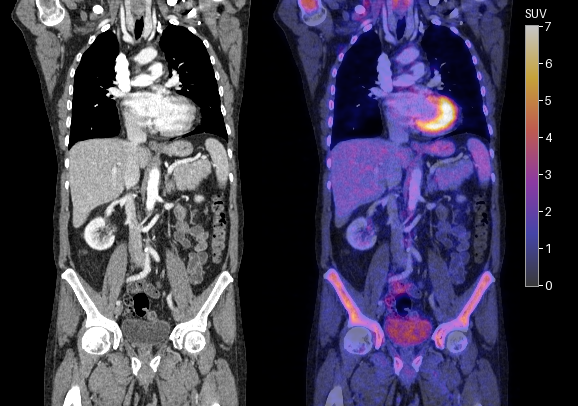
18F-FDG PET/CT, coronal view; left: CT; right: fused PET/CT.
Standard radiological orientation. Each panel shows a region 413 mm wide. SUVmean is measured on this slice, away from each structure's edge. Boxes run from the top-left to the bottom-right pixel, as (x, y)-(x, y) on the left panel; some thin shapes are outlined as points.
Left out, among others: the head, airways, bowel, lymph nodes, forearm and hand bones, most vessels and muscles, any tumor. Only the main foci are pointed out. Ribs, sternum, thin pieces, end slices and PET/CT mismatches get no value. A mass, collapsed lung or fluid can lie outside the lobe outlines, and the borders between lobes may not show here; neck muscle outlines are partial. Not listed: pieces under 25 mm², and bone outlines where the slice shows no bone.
The plane lies in the middle of the trunk.
[{"structure": "left adrenal gland", "location": "(163, 175)-(173, 193)"}, {"structure": "urinary bladder", "location": "(122, 319)-(169, 344)", "uptake": "peak SUV 4.2 in this picture"}, {"structure": "left kidney", "location": "(196, 196)-(202, 201)"}, {"structure": "right kidney", "location": "(84, 218)-(113, 249)", "uptake": "SUVmean 1.6"}, {"structure": "liver", "location": "(69, 138)-(128, 227) and (137, 146)-(148, 167)", "uptake": "SUVmean 1.9"}, {"structure": "left lower lobe", "location": "(184, 96)-(227, 139)", "uptake": "SUVmean 0.5"}, {"structure": "right lower lobe", "location": "(68, 99)-(119, 148)", "uptake": "SUVmean 0.5"}, {"structure": "right middle lobe", "location": "(73, 89)-(113, 103)"}, {"structure": "left upper lobe", "location": "(159, 24)-(218, 100)", "uptake": "SUVmean 0.4"}, {"structure": "right upper lobe", "location": "(74, 30)-(118, 95)", "uptake": "SUVmean 0.4"}, {"structure": "pancreas", "location": "(173, 159)-(209, 189)", "uptake": "SUVmean 1.6"}, {"structure": "spleen", "location": "(205, 138)-(228, 183)", "uptake": "SUVmean 2.3"}, {"structure": "stomach", "location": "(160, 140)-(192, 156)", "uptake": "SUVmean 2.5"}, {"structure": "left thyroid lobe", "location": "(143, 6)-(151, 37)", "uptake": "SUVmean 1.4"}, {"structure": "right thyroid lobe", "location": "(126, 7)-(133, 30)"}, {"structure": "myocardium", "location": "outline (171, 94) (183, 95) (195, 106) (195, 120) (189, 129) (179, 135) (163, 135) (156, 130) (156, 126) (166, 130) (176, 129) (184, 123) (187, 116) (184, 106) (179, 101) (168, 99)", "uptake": "SUVmean 4.9"}, {"structure": "left atrium", "location": "(126, 91)-(167, 124)", "uptake": "SUVmean 2.0"}, {"structure": "right atrium", "location": "(123, 109)-(142, 128)", "uptake": "SUVmean 1.6"}, {"structure": "left ventricle", "location": "(157, 100)-(186, 129)", "uptake": "SUVmean 4.5"}, {"structure": "aorta", "location": "(146, 168)-(158, 213) and (135, 48)-(156, 64)", "uptake": "SUVmean 1.9"}, {"structure": "left common iliac artery", "location": "(149, 249)-(158, 260)"}, {"structure": "left iliac artery", "location": "(167, 294)-(173, 308)"}, {"structure": "right iliac artery", "location": "outline (145, 252) (148, 252) (148, 266) (150, 267) (148, 272) (138, 278) (126, 279) (142, 271) (144, 268) and (116, 300)-(119, 304)"}, {"structure": "left external iliac vein", "location": "(172, 309)-(179, 320)"}, {"structure": "right iliac vein", "location": "(114, 305)-(122, 314)"}, {"structure": "right common iliac vein", "location": "(137, 260)-(141, 264)"}, {"structure": "inferior vena cava", "location": "(123, 123)-(145, 190) and (124, 192)-(142, 256)", "uptake": "SUVmean 1.3"}, {"structure": "portal and splenic vein", "location": "outline (196, 155) (204, 155) (205, 157) (202, 158) (199, 156) (194, 160) (186, 161) (185, 163) (179, 163) (171, 170) (170, 173) (168, 173) (168, 167) (173, 162) (178, 162) (194, 157) and (112, 166)-(115, 171)"}, {"structure": "pulmonary artery", "location": "(131, 62)-(161, 86)", "uptake": "SUVmean 1.5"}, {"structure": "left gluteus medius", "location": "(222, 288)-(233, 329)", "uptake": "SUVmean 0.9"}, {"structure": "right gluteus medius", "location": "(57, 292)-(68, 329)", "uptake": "SUVmean 1.0"}, {"structure": "left gluteus minimus", "location": "(212, 295)-(225, 333)", "uptake": "SUVmean 0.8"}, {"structure": "right gluteus minimus", "location": "(66, 284)-(80, 328)", "uptake": "SUVmean 1.0"}, {"structure": "left iliopsoas", "location": "(168, 254)-(216, 320) and (199, 343)-(214, 373)", "uptake": "SUVmean 0.9"}, {"structure": "right iliopsoas", "location": "outline (121, 244) (125, 248) (122, 283) (113, 302) (111, 316) (107, 318) (102, 316) (90, 299) (80, 283) (80, 279) (99, 292) (105, 281) (111, 255) and (80, 358)-(90, 374)", "uptake": "SUVmean 0.9"}, {"structure": "left ilium and acetabulum", "location": "outline (225, 270) (232, 279) (221, 291) (216, 303) (206, 315) (204, 329) (190, 329) (187, 331) (187, 334) (185, 333) (181, 338) (181, 348) (176, 348) (168, 339) (172, 330) (178, 324) (195, 318) (215, 289) (215, 284) (220, 274)", "uptake": "SUVmean 3.3"}, {"structure": "left pubic bone", "location": "(149, 355)-(159, 371)"}, {"structure": "right ilium and acetabulum", "location": "outline (66, 269) (73, 270) (87, 297) (101, 316) (116, 323) (122, 338) (116, 348) (113, 348) (114, 339) (109, 333) (103, 329) (88, 329) (90, 328) (86, 326) (86, 311) (78, 301) (72, 286) (62, 277) (62, 273)", "uptake": "SUVmean 3.3"}, {"structure": "right pubic bone", "location": "(132, 357)-(139, 374)"}, {"structure": "left clavicle", "location": "(168, 0)-(175, 5)"}, {"structure": "right clavicle", "location": "(93, 4)-(101, 13)"}, {"structure": "left femur", "location": "(184, 331)-(204, 352) and (211, 402)-(219, 405)", "uptake": "SUVmean 1.0"}, {"structure": "right femur", "location": "(82, 327)-(109, 354) and (63, 384)-(80, 405)", "uptake": "SUVmean 1.0"}, {"structure": "left humerus", "location": "(212, 0)-(221, 1)"}, {"structure": "right humerus", "location": "(36, 0)-(63, 25)", "uptake": "SUVmean 1.5 away from the focus"}, {"structure": "right ribs", "location": "(101, 24)-(108, 31) and (88, 36)-(94, 42) and (76, 52)-(80, 60) and (70, 69)-(73, 76) and (69, 85)-(72, 93) and (67, 100)-(71, 109) and (66, 117)-(70, 126) and (65, 136)-(68, 145) and (65, 159)-(68, 166) and (65, 181)-(67, 188)"}, {"structure": "left ribs", "location": "(170, 19)-(178, 23) and (188, 27)-(195, 32) and (203, 39)-(207, 46) and (210, 56)-(214, 62) and (215, 72)-(218, 79) and (218, 87)-(222, 95) and (220, 106)-(225, 114) and (226, 124)-(230, 133) and (228, 149)-(230, 157) and (229, 173)-(232, 180)"}]
Focal uptake in the right humerus, at (41, 0)-(49, 1): peak SUV 4.3 in this picture. There is a focus of increased uptake in the lower neck, near the midline, next to the right thyroid lobe (peak SUV 3.9 in this picture), at (129, 0)-(137, 8). There is a focus of increased uptake in the lower neck, near the midline, next to the left thyroid lobe (peak SUV 3.3 in this picture), at (139, 0)-(147, 6). A focus of increased uptake lies in the lower neck, right of the midline, next to the right clavicle, at (102, 0)-(106, 7); peak SUV 3.1 in this picture. A focus of increased uptake lies in the lower neck or upper chest, right of the midline, next to the right clavicle, at (99, 11)-(103, 15); peak SUV 3.0 in this picture.